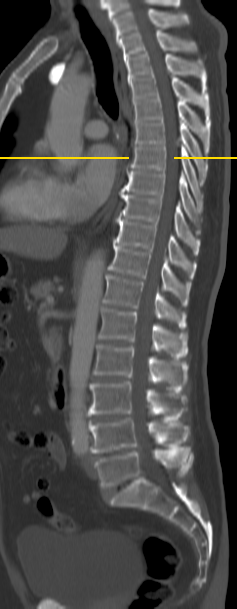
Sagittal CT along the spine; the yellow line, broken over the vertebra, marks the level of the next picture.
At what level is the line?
The line crosses the T7 vertebral body.
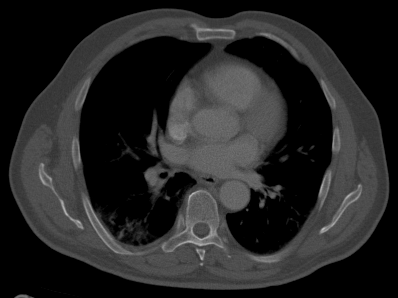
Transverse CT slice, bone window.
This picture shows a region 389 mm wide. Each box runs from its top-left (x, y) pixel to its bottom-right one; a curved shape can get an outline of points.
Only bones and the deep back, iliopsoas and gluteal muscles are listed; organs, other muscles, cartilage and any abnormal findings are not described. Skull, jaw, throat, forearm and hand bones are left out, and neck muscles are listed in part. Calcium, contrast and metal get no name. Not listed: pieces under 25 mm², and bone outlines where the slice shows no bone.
Part of T6 at (196, 247) to (204, 259). T7 vertebra: (162, 190) to (227, 253). The left 5th rib is at (321, 80) to (335, 108). The left 6th rib is at (332, 129) to (340, 153). Left 7th rib: (319, 170) to (331, 209). Left 8th rib at (249, 255) to (279, 262). Right 5th rib: (75, 78) to (89, 109). Right 6th rib at (71, 138) to (80, 168). The right 7th rib is at outline (84, 195) (106, 233) (122, 249) (134, 254) (116, 253) (102, 240) (88, 219) and (161, 218) to (183, 248). Sternum: (195, 26) to (234, 39). Left scapula: outline (359, 185) (361, 191) (358, 198) (346, 207) (330, 228) (320, 232) (331, 221) (345, 197). Right scapula at outline (40, 164) (43, 165) (51, 178) (52, 185) (63, 201) (66, 211) (80, 221) (82, 227) (79, 227) (65, 214) (57, 196) (41, 181). Left deep back muscles: (207, 249) to (243, 270). The right deep back muscles are at (155, 246) to (195, 268).